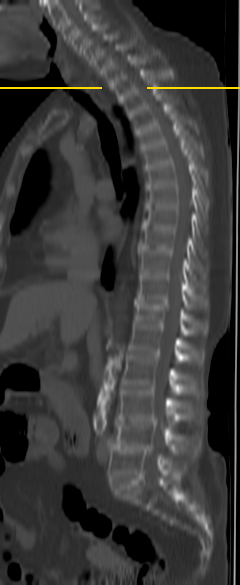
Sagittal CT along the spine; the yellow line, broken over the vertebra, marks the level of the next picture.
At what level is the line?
The line runs through the body of T1.
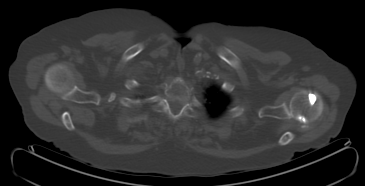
Axial CT, bone window.
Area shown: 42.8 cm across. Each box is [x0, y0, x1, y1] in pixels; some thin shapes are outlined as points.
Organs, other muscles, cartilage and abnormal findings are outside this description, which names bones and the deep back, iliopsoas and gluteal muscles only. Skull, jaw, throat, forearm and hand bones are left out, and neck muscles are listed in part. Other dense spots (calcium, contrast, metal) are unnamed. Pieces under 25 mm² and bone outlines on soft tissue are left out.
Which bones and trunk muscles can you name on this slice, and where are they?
Structures:
- T1: [164, 79, 189, 100]
- Part of T2: [152, 99, 198, 118]
- Left rib 1: [222, 83, 233, 91]
- Left rib 2: [229, 107, 242, 117] and [193, 97, 203, 107]
- Right rib 1: [125, 80, 138, 89]
- Right rib 2: [121, 95, 160, 106]
- Left clavicle: [221, 49, 240, 71]
- Right clavicle: [122, 45, 141, 63]
- Left humerus: [287, 90, 323, 121]
- Right humerus: [44, 63, 75, 96]
- Left scapula: [259, 102, 292, 118] and [279, 132, 294, 144]
- Right scapula: [62, 86, 100, 104] and [61, 112, 73, 128]
- Left paraspinal muscles: [176, 117, 200, 136]
- Right paraspinal muscles: [146, 113, 168, 135]